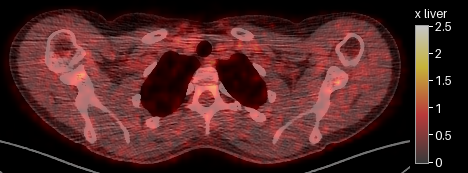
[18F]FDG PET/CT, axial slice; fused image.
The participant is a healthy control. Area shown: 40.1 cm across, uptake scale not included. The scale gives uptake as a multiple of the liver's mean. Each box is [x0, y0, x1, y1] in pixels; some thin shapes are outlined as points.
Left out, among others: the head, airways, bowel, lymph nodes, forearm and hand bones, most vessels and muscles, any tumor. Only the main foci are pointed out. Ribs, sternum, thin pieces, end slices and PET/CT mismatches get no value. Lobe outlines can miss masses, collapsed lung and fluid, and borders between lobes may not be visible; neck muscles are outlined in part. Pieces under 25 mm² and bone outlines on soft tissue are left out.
Lower neck and top of the chest.
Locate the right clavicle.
At [142, 29, 167, 44].
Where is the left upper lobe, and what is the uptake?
At [218, 56, 263, 103]; mean uptake 0.2 times the liver's.
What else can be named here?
Right humerus: [44, 29, 85, 74]; mean uptake 0.5 times the liver's
Right upper lobe: [143, 53, 196, 112]; mean uptake 0.2 times the liver's
Left clavicle: [231, 28, 253, 40]
Left ribs: [253, 64, 264, 75] and [219, 85, 228, 95] and [268, 91, 275, 101] and [245, 107, 264, 121]
Right ribs: [143, 64, 156, 76] and [187, 84, 193, 93] and [133, 94, 139, 106] and [146, 116, 159, 127]
Right scapula: outline 80,63 94,84 95,95 110,111 97,107 90,112 96,135 93,141 85,136 84,120 75,105 78,89 60,78 61,74 and [116, 121, 128, 141]; mean uptake 0.6 times the liver's
Left scapula: outline 332,66 342,69 347,80 330,94 329,107 319,123 320,137 311,142 312,114 309,112 290,120 310,108 and [274, 122, 291, 141]; mean uptake 0.6 times the liver's
Left deep back muscles: [213, 111, 238, 133]; mean uptake 0.5 times the liver's
Right deep back muscles: [174, 111, 204, 132]; mean uptake 0.5 times the liver's
Vertebrae (parts of two levels): [193, 67, 218, 81] and outline 196,87 216,87 221,99 236,107 236,110 227,107 216,110 208,119 207,133 205,117 198,110 186,107 193,101
Left humerus: [335, 33, 364, 69]; mean uptake 0.4 times the liver's